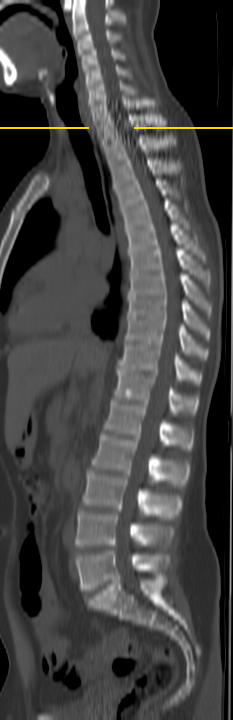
The yellow line on this side view shows where the following axial slice lies.
The slice is at T1.
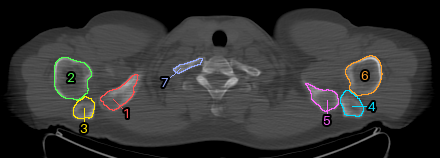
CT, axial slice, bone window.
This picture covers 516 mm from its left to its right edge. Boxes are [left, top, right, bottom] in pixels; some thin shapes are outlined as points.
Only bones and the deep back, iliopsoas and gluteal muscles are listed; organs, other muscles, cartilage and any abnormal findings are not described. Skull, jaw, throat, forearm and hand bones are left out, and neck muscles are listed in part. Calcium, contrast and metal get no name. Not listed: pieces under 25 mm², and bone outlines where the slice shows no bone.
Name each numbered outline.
1: right clavicle
2: right humerus
3: right scapula
4: left scapula
5: left clavicle
6: left humerus
7: right 1st rib
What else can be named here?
T1 vertebra: [196, 56, 237, 99] and [211, 105, 218, 115]
Part of T2: [183, 82, 191, 89]
Left 1st rib: [233, 60, 260, 75]
Left deep back muscles: [223, 90, 246, 116]
Right deep back muscles: [184, 88, 208, 113]